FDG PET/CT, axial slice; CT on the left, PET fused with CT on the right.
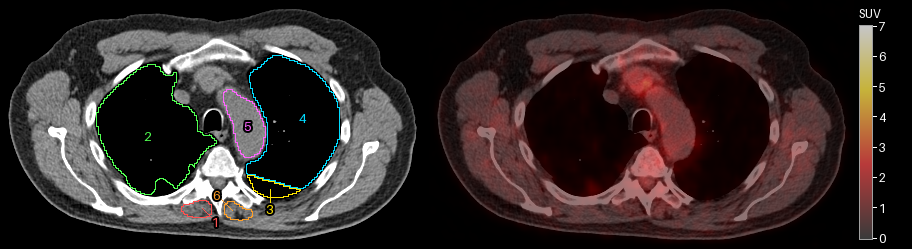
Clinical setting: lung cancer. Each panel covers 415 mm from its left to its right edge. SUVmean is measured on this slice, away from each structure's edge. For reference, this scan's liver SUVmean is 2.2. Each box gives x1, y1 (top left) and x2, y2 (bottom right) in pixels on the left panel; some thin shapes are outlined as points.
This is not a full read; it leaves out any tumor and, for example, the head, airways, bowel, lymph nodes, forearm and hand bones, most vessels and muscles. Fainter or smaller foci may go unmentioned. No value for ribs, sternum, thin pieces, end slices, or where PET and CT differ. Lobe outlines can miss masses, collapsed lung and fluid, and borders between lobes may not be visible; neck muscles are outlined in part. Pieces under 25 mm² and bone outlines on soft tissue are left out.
Thoracic level.
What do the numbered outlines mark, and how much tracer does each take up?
1: right deep back muscles, SUVmean 0.9
2: right upper lobe, SUVmean 0.3, well below the liver
3: left lower lobe
4: left upper lobe, SUVmean 0.3, well below the liver
5: aorta, SUVmean 1.2, below the liver
6: left deep back muscles, SUVmean 1.0
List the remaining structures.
Left scapula: outline 372,141 376,141 378,146 366,156 353,185 324,204 319,210 319,218 307,219 324,201 335,196 353,181 362,163 363,146
Right scapula: outline 50,127 62,127 65,129 64,156 72,170 78,171 75,175 91,187 107,205 121,208 121,214 93,206 96,199 94,194 75,177 65,164 61,154 61,142 57,137 49,133
Sternum: x1=184 y1=38 x2=248 y2=69
Vertebrae (parts of two levels): x1=203 y1=147 x2=235 y2=176 and x1=183 y1=180 x2=212 y2=203 and x1=221 y1=181 x2=251 y2=207 and x1=198 y1=188 x2=231 y2=213; SUVmean 1.7
Right ribs: x1=113 y1=62 x2=140 y2=85 and x1=163 y1=64 x2=169 y2=73 and x1=86 y1=103 x2=95 y2=125 and x1=90 y1=141 x2=106 y2=168 and outline 195,178 197,182 177,202 136,202 116,184 119,181 145,196 164,196 189,185
Left ribs: x1=269 y1=47 x2=299 y2=59 and x1=330 y1=80 x2=343 y2=101 and x1=341 y1=120 x2=348 y2=142 and x1=316 y1=163 x2=335 y2=187 and x1=236 y1=172 x2=262 y2=203